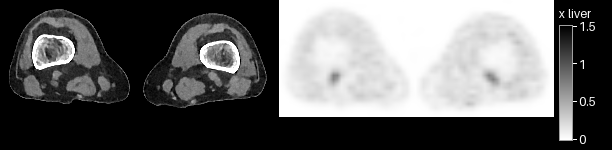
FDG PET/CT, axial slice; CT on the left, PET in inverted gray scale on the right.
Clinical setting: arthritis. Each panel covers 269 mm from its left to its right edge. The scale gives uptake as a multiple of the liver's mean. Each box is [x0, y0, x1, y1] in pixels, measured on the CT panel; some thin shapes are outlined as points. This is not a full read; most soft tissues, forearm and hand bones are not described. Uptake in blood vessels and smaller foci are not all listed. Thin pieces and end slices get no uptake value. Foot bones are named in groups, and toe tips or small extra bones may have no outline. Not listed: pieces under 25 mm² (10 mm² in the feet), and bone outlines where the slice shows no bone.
Thighs.
On this slice:
- Left femur: [199, 39, 239, 72]; mean uptake 0.1 times the liver's
- Right femur: [33, 33, 75, 68]; mean uptake 0.1 times the liver's